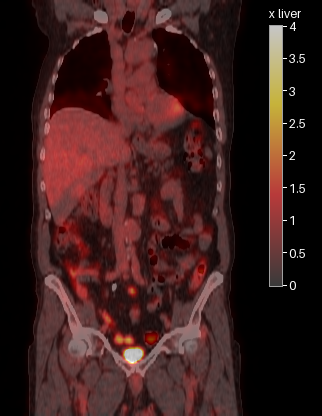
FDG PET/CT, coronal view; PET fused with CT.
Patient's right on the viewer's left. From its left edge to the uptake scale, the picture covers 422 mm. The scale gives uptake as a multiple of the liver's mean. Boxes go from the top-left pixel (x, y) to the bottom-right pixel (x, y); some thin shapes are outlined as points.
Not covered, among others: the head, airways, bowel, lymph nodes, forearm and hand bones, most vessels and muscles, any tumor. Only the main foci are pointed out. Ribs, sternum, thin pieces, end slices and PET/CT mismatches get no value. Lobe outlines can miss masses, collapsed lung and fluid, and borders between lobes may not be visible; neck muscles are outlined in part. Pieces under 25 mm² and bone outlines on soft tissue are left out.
The plane lies in the middle of the trunk.
The bladder is at (122, 347) to (144, 359), peak above the display maximum of 4 x liver. The liver is at (44, 106) to (130, 224), mean uptake on this slice 1.0 times the whole liver's mean. The lower lobe of the left lung is at (210, 122) to (213, 127). Lower lobe of the right lung at outline (59, 103) (88, 103) (89, 106) (103, 106) (104, 109) (108, 109) (108, 112) (107, 115) (100, 115) (99, 112) (92, 112) (91, 108) (84, 108) (83, 105) (60, 105) (51, 115) (52, 106) (58, 106). The middle lobe of the right lung is at (53, 88) to (109, 108), about 0.5 x liver. Upper lobe of the left lung (153, 28) to (213, 121): about 0.3 x liver. Upper lobe of the right lung, (56, 31) to (111, 90), about 0.2 x liver. Pancreas (153, 160) to (172, 177): about 0.4 x liver. Spleen: (205, 147) to (212, 155). The stomach with its contents is at (136, 144) to (170, 159), about 0.6 x liver. Left lobe of the thyroid: (136, 0) to (144, 18). Right lobe of the thyroid at (118, 0) to (125, 18). Heart muscle: outline (158, 94) (171, 94) (172, 97) (176, 97) (182, 109) (182, 118) (179, 124) (176, 124) (175, 127) (170, 127) (169, 130) (163, 130) (162, 133) (155, 133) (154, 130) (150, 130) (147, 119) (152, 125) (168, 125) (175, 118) (175, 109) (168, 99) (163, 99). Left atrium at (142, 94) to (155, 118) and (130, 94) to (133, 102). Right atrium, (114, 97) to (139, 127), about 0.7 x liver. Left ventricle (149, 97) to (174, 124): about 0.9 x liver. Aorta (125, 41) to (156, 65) and (122, 219) to (140, 255) and (131, 194) to (143, 215): about 0.8 x liver. Left common iliac artery at (131, 256) to (143, 284). The left external iliac artery is at (161, 313) to (166, 321). Right iliac artery: (106, 266) to (124, 281). The right external iliac or femoral artery is at (102, 325) to (106, 327). Left external iliac or femoral vein at (164, 319) to (169, 327). Left common iliac vein: (125, 266) to (127, 271). Right common iliac vein at (116, 263) to (122, 271). Right external iliac or femoral vein at (100, 328) to (105, 334). IVC (114, 185) to (126, 262) and (114, 122) to (132, 149) and (119, 163) to (121, 177): about 0.8 x liver. Portal or splenic vein at (147, 166) to (152, 171). Pulmonary artery (126, 66) to (152, 87): about 0.8 x liver. Left gluteus medius at (217, 303) to (220, 315). The right gluteus medius is at (45, 303) to (50, 315). The left gluteus minimus is at (205, 294) to (218, 331), about 0.4 x liver. Right gluteus minimus, (49, 291) to (62, 327), about 0.4 x liver. Left iliopsoas muscle, outline (201, 288) (203, 288) (202, 293) (198, 297) (185, 324) (180, 324) (179, 327) (172, 327) (175, 303) (190, 303) and (190, 350) to (207, 374), about 0.4 x liver. Right iliopsoas muscle (70, 297) to (95, 327) and (62, 360) to (79, 377): about 0.4 x liver. The left iliac bone, acetabulum and pubis are at outline (216, 272) (222, 275) (222, 281) (209, 291) (207, 299) (203, 303) (197, 334) (194, 334) (193, 331) (192, 334) (187, 335) (181, 352) (177, 352) (176, 349) (173, 349) (172, 352) (166, 352) (165, 349) (161, 349) (143, 374) (139, 374) (136, 371) (136, 363) (139, 360) (143, 360) (144, 357) (148, 357) (151, 350) (155, 349) (164, 335) (174, 332) (175, 328) (187, 327) (193, 310) (205, 290) (208, 278) (210, 275) (215, 275), about 0.4 x liver. The right iliac bone, acetabulum and pubis are at outline (48, 275) (55, 275) (58, 278) (80, 327) (92, 328) (93, 332) (99, 332) (108, 341) (110, 349) (114, 353) (118, 353) (118, 356) (122, 357) (123, 360) (130, 360) (133, 363) (133, 371) (130, 374) (126, 374) (124, 369) (115, 362) (109, 349) (104, 349) (103, 352) (88, 352) (88, 347) (81, 340) (73, 337) (68, 316) (59, 294) (52, 287) (48, 287) (45, 284) (45, 278), about 0.5 x liver. Left clavicle: (156, 9) to (170, 24). Right clavicle at (95, 13) to (107, 21). Left femur: (185, 338) to (196, 352). Right femur at (68, 338) to (86, 359). The right ribs are at (87, 28) to (100, 37) and (73, 41) to (77, 49) and (58, 59) to (62, 65) and (53, 75) to (56, 83) and (49, 94) to (53, 102) and (45, 109) to (49, 118) and (45, 125) to (48, 133) and (40, 150) to (44, 159) and (41, 181) to (44, 190) and (45, 210) to (50, 218). Left ribs at (166, 25) to (179, 33) and (191, 41) to (196, 46) and (204, 53) to (209, 62) and (210, 72) to (214, 77) and (213, 88) to (217, 99) and (213, 109) to (218, 121) and (216, 128) to (221, 140) and (217, 156) to (220, 168) and (217, 181) to (220, 190).
There is also increased uptake at (149, 338) to (152, 340) (up to 2.2 x liver), outside the named organs. Uptake is also increased at (117, 338) to (122, 340) (up to 2.6 x liver).